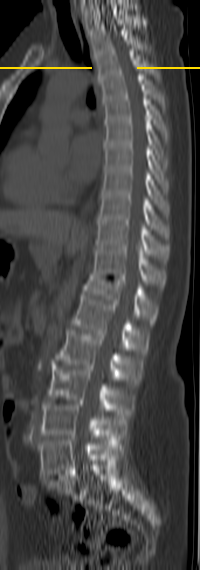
The yellow line on this side view shows where the following axial slice lies.
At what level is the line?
The line crosses the T3 vertebral body.
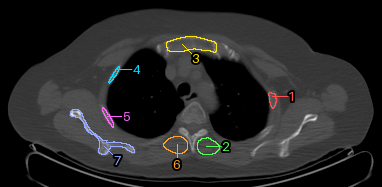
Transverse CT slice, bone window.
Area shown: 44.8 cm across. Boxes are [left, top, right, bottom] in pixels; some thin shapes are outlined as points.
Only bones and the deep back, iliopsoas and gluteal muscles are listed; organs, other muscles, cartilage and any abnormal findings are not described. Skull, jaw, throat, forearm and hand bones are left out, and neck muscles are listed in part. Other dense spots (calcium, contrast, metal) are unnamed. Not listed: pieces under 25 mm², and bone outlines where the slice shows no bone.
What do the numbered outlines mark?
1: left rib
2: left paraspinal muscles
3: sternum
4: right rib
5: right rib
6: right paraspinal muscles
7: right scapula
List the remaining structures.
T3: [181, 102, 205, 123] and [179, 130, 206, 151]
Part of T4: [179, 128, 186, 131] and [198, 129, 205, 132]
Left scapula: outline 307,113 315,114 316,119 303,124 290,144 287,155 280,155 280,147 275,143 262,145 252,154 265,140 283,138 292,133
Left ribs: [229, 50, 237, 59] and [258, 126, 271, 139]